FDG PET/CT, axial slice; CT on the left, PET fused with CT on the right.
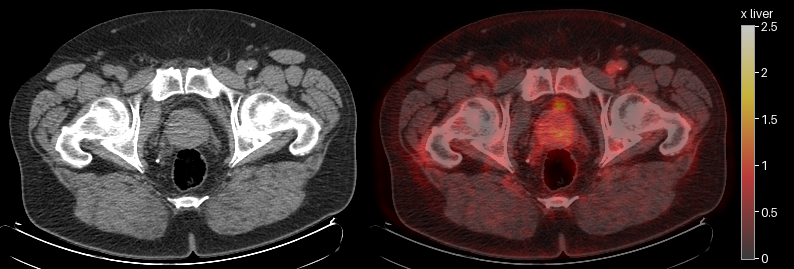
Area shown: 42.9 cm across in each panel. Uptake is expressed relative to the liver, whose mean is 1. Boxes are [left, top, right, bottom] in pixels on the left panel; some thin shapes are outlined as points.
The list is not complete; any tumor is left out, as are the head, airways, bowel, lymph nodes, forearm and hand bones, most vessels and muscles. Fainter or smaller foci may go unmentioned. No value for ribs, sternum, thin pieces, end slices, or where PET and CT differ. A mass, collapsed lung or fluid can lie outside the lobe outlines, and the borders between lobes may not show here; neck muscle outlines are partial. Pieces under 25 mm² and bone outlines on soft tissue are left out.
The slice passes through the pelvis.
On this slice:
Left femoral artery: [246, 60, 257, 69]
Right femoral artery: [103, 65, 114, 75]
Left femoral vein: [236, 61, 246, 75]
Right femoral vein: [114, 67, 126, 79]
Left gluteus maximus: [206, 159, 317, 232]; mean uptake 0.3 times the liver's
Right gluteus maximus: [61, 172, 165, 237]; mean uptake 0.3 times the liver's
Right gluteus medius: [39, 132, 53, 151]
Left iliopsoas: [256, 66, 289, 98]; mean uptake 0.2 times the liver's
Right iliopsoas: [78, 74, 106, 98]; mean uptake 0.3 times the liver's
Left hip bone: outline 190,68 199,71 208,68 219,83 234,91 240,97 237,117 250,127 267,132 270,139 231,166 235,137 229,98 223,90 212,98 186,92 186,76; mean uptake 0.5 times the liver's
Right hip bone around the acetabulum: outline 131,101 138,101 136,153 140,170 101,143 131,127; mean uptake 0.5 times the liver's
Right pubic bone: [150, 68, 182, 100]; mean uptake 0.5 times the liver's
Sacrum: [169, 197, 207, 207]
Left femur: [241, 92, 319, 153]; mean uptake 0.3 times the liver's
Right femur: [56, 97, 128, 166]; mean uptake 0.3 times the liver's